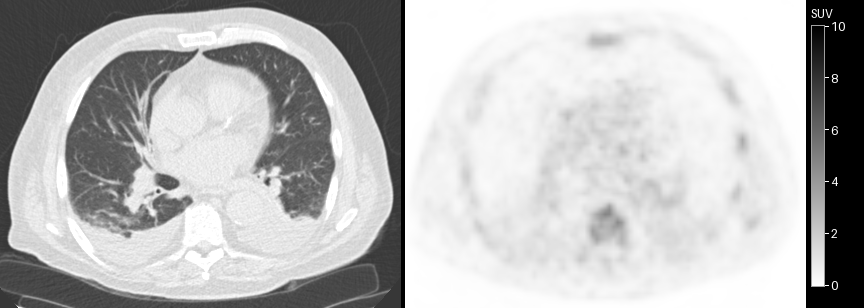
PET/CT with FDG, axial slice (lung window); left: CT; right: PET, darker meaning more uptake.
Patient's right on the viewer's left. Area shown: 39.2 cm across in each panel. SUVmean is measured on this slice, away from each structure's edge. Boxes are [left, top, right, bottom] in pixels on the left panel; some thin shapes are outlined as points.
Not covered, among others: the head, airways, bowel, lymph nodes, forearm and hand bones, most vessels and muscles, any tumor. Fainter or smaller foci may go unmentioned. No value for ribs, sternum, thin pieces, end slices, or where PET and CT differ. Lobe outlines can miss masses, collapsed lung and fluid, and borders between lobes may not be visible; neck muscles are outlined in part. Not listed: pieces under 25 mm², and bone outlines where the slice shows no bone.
Chest.
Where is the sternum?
At [177, 31, 216, 46].
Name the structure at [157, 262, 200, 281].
Right deep back muscles, SUVmean 0.8.
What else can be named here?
Right scapula: [48, 224, 57, 233]
Right ribs: [66, 79, 88, 122] and [57, 160, 66, 198] and outline 71,220 90,243 94,256 103,264 95,261 81,247 69,225 and [168, 240, 186, 259]
Left lower lobe: [272, 140, 334, 220] and [252, 168, 262, 176]; SUVmean 0.5
Left deep back muscles: [212, 260, 254, 278]; SUVmean 0.8
Left upper lobe: [203, 42, 330, 168]; SUVmean 0.4
Left ribs: [271, 37, 285, 48] and [315, 76, 331, 105] and [332, 131, 340, 156] and [325, 177, 336, 219] and [223, 240, 255, 257]
Right upper lobe: [135, 49, 196, 62]
Left scapula: [337, 209, 356, 230]
Junction of the right ventricular outflow tract and the main pulmonary artery: [194, 74, 243, 116]; SUVmean 1.2
Aorta: [168, 102, 205, 136] and [226, 191, 262, 224]; SUVmean 1.4
Right middle lobe: [66, 51, 188, 170]; SUVmean 0.5
Left atrium: [178, 139, 243, 182]; SUVmean 1.4
Right lower lobe: [64, 148, 191, 238] and [155, 174, 179, 190]; SUVmean 0.6
Myocardium: [238, 96, 267, 135]
Vertebrae (parts of three levels): [184, 206, 222, 245] and [211, 249, 222, 255] and [189, 251, 197, 255] and [184, 253, 222, 270] and [203, 273, 208, 278]; SUVmean 3.2
Right atrium: [149, 94, 173, 144]; SUVmean 1.4